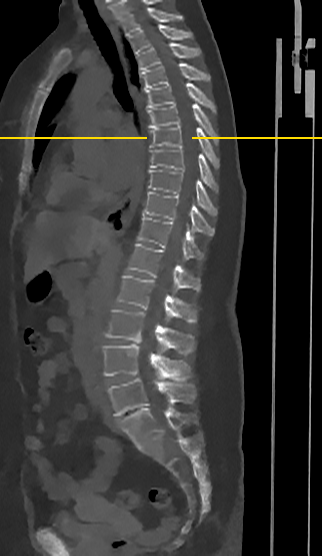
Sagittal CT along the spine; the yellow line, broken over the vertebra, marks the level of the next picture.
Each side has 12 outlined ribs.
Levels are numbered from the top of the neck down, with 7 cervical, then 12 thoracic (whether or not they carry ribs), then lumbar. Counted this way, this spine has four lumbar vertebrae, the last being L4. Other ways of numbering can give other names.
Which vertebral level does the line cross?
Level: T7.
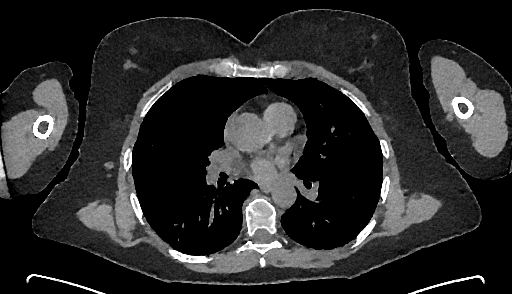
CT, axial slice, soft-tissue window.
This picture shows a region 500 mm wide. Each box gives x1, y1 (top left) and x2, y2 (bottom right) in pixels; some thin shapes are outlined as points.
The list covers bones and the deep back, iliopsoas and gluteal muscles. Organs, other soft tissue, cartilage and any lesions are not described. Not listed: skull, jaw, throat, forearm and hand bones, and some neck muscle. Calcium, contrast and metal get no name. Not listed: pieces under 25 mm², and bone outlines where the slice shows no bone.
| Structure | Location |
|---|---|
| part of T6 | x1=259 y1=259 x2=264 y2=266 |
| T7 vertebra | x1=245 y1=199 x2=277 y2=235 and x1=242 y1=242 x2=280 y2=255 |
| left 4th rib | x1=341 y1=90 x2=368 y2=115 |
| left 5th rib | x1=380 y1=140 x2=388 y2=158 |
| left 6th rib | x1=381 y1=177 x2=388 y2=202 |
| left 7th rib | x1=352 y1=220 x2=374 y2=247 |
| right 4th rib | x1=141 y1=83 x2=171 y2=116 |
| right 5th rib | x1=124 y1=150 x2=131 y2=170 |
| right 6th rib | x1=131 y1=194 x2=143 y2=224 |
| right 7th rib | x1=171 y1=250 x2=211 y2=262 |
| sternum | x1=233 y1=65 x2=272 y2=76 |
| left humerus | x1=453 y1=96 x2=475 y2=118 |
| right humerus | x1=32 y1=115 x2=52 y2=138 |
| left deep back muscles | x1=268 y1=250 x2=307 y2=264 |
| right deep back muscles | x1=221 y1=251 x2=257 y2=267 |